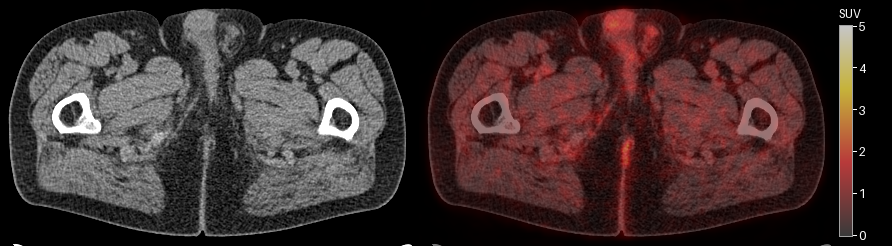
PET/CT with FDG, axial view; CT on the left, PET fused with CT on the right.
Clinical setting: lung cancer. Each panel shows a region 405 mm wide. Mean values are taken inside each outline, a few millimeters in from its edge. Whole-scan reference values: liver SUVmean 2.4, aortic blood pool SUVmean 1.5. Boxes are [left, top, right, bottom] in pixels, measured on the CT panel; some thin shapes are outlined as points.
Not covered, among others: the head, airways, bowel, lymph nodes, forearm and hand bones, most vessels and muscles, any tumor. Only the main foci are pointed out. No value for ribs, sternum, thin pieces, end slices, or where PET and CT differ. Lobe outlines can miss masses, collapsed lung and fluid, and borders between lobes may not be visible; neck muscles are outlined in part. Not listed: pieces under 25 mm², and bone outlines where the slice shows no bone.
Level of the upper thighs, below the pelvic bones.
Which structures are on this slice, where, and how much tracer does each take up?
Left gluteus maximus, [248, 150, 370, 213], SUVmean about 0.6. Right gluteus maximus [41, 147, 160, 209]: SUVmean about 0.6. Left femur [316, 98, 358, 139]: SUVmean about 0.6. Right femur, [52, 93, 100, 133], SUVmean about 0.5.